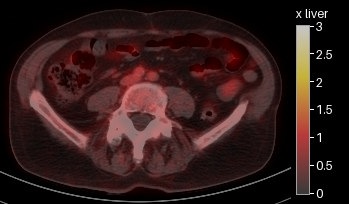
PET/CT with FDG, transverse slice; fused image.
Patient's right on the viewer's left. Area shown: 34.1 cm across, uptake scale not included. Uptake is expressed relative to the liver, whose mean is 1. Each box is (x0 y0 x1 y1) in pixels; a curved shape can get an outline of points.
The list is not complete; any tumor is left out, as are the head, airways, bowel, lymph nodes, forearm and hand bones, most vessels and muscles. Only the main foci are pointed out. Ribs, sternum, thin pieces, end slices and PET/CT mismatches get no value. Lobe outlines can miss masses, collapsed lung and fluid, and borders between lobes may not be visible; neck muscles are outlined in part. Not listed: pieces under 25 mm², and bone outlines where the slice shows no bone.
Lower abdomen, at the iliac crests.
| Structure | Location | Uptake |
|---|---|---|
| left common iliac artery | (147 72 158 80) | - |
| right common iliac artery | (133 67 144 77) | - |
| right common iliac vein | (122 76 132 84) | - |
| left paraspinal muscles | (146 141 192 174) | about 0.3 x liver |
| right paraspinal muscles | (89 136 131 172) | about 0.3 x liver |
| right gluteus medius | outline 43,120 62,134 71,143 71,146 62,144 50,136 43,126 | - |
| left psoas muscle | (168 87 193 116) | about 0.3 x liver |
| right psoas muscle | (89 87 118 113) | about 0.3 x liver |
| left iliac bone | outline 242,102 246,102 246,106 238,121 216,139 198,148 194,140 220,125 | - |
| right iliac bone | outline 34,90 40,93 66,125 86,138 84,147 68,138 30,104 30,96 | about 0.5 x liver |
| vertebra | (110 84 179 162) | about 0.6 x liver |